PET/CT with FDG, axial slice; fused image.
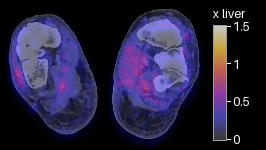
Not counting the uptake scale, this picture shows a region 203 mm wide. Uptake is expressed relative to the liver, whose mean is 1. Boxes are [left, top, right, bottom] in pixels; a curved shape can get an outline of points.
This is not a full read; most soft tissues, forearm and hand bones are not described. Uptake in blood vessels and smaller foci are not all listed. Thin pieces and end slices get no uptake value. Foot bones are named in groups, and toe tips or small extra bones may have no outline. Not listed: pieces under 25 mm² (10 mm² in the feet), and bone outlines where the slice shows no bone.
The slice passes through the ankles or feet.
Left tarsal bones [138, 18, 186, 92]: mean uptake 0.2 times the liver's. Right tarsal bones [17, 21, 60, 89]: mean uptake 0.1 times the liver's.